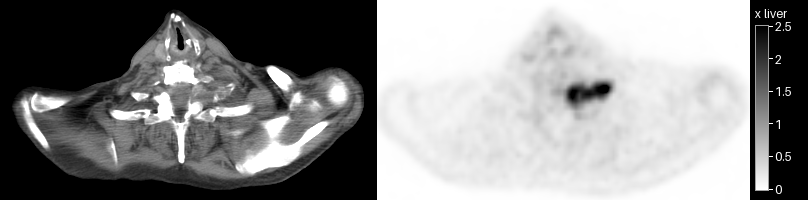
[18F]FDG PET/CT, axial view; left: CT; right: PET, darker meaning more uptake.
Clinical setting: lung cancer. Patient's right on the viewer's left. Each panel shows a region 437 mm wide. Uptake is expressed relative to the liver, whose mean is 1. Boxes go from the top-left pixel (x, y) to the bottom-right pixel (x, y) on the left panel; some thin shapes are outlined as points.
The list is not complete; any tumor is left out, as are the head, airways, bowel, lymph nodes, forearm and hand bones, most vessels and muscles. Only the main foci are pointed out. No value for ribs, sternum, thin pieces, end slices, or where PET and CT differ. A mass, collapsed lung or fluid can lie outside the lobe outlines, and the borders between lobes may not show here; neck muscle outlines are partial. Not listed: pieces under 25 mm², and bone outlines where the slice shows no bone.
Lower neck and top of the chest.
Structures:
Right lobe of the thyroid: (155, 45) to (165, 59)
Left paraspinal muscles: (187, 121) to (214, 158); about 0.4 x liver
Right paraspinal muscles: (146, 123) to (174, 156); about 0.3 x liver
Left clavicle: (269, 68) to (292, 91)
Right clavicle: (31, 97) to (61, 109)
Left humerus: (328, 89) to (346, 105)
Left scapula: outline (280, 118) (286, 118) (277, 137) (282, 146) (295, 143) (321, 121) (326, 121) (327, 124) (288, 163) (243, 173) (239, 165) (245, 158) (246, 151) (258, 151) (265, 144) (264, 124) and outline (332, 76) (334, 76) (335, 77) (338, 78) (341, 81) (342, 81) (345, 85) (345, 86) (347, 89) (347, 91) (348, 92) (348, 94) (347, 95) (347, 98) (346, 99) (346, 103) (345, 104) (345, 105) (341, 108) (340, 107) (339, 107) (339, 106) (343, 102) (344, 102) (347, 98) (346, 97) (345, 94) (340, 89) (339, 89) (338, 88) (333, 88) (332, 89) (329, 89) (328, 88) (328, 87) (327, 86) (327, 83) (328, 82) (328, 80) (329, 79) (329, 78) and (292, 91) to (304, 102) and (312, 100) to (318, 107); about 0.3 x liver
Right scapula: (30, 123) to (46, 144)
Vertebrae (parts of four levels): (164, 62) to (191, 74) and (164, 71) to (212, 84) and (153, 93) to (173, 116) and (185, 94) to (201, 118) and (145, 110) to (164, 124) and (197, 110) to (214, 121) and (178, 122) to (187, 131) and (178, 133) to (183, 162); about 0.5 x liver
Right ribs: (132, 92) to (148, 99) and (113, 109) to (151, 119)
Left rib: (209, 106) to (250, 116)
Focal uptake in the lower neck, left of the midline, next to the spine, at (189, 82) to (234, 103): peak above the display maximum of 2.5 x liver.